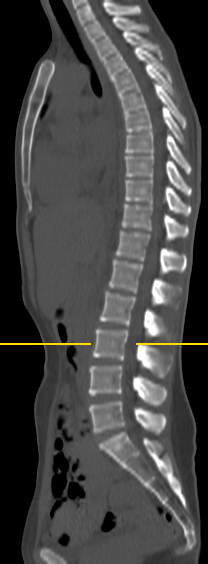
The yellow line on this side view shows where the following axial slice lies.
Level: L3.
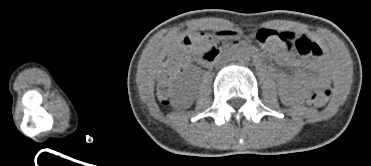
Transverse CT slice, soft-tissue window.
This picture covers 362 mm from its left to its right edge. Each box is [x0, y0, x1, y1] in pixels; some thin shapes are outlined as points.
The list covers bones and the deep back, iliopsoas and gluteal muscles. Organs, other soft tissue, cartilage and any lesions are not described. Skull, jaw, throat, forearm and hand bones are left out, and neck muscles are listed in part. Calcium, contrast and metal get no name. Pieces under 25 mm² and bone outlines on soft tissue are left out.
On this slice:
L3 vertebra: outline 227,67 247,68 255,77 258,100 283,116 279,118 265,113 254,121 249,110 238,112 247,99 234,95 224,101 233,112 225,110 220,124 216,124 210,115 191,121 213,104 216,76
Left deep back muscles: [246, 117, 297, 147]
Right deep back muscles: [180, 122, 237, 148]
Left psoas: [257, 69, 277, 104]
Right psoas: [198, 74, 211, 105]